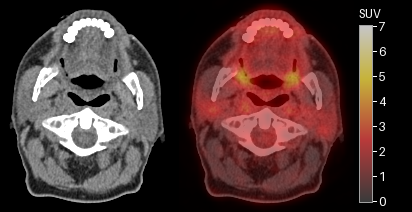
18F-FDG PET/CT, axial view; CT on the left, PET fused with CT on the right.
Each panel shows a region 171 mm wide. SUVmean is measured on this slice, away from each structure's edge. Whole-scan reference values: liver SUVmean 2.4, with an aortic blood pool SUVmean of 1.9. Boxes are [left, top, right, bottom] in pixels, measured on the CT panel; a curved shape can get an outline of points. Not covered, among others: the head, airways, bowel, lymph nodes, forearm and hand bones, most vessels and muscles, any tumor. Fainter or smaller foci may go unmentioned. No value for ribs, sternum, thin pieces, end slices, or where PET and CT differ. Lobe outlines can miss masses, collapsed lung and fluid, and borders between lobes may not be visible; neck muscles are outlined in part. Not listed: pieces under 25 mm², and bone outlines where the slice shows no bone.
Level of the upper cervical spine.
The cervical vertebrae (parts of two levels) are at outline 84,109 124,126 126,133 99,141 93,117 82,114 70,131 70,141 82,149 92,148 97,143 106,147 89,154 77,154 59,142 60,134 42,124 44,120 76,114 and [81, 117, 90, 128], mean SUV 1.7.
A focus of increased uptake lies at the level of the upper neck, right of the midline, in front of the spine, at [57, 68, 72, 84]; SUV up to 4.5 here. There is a focus of increased uptake at the level of the upper neck, left of the midline, in front of the spine (SUV up to 4.5 here), at [106, 71, 120, 86].